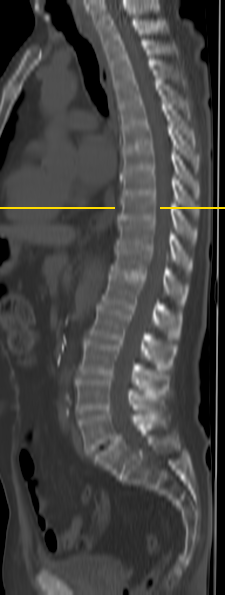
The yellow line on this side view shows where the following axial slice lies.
The line runs through the body of T10.
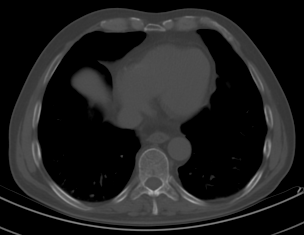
Axial CT, bone window.
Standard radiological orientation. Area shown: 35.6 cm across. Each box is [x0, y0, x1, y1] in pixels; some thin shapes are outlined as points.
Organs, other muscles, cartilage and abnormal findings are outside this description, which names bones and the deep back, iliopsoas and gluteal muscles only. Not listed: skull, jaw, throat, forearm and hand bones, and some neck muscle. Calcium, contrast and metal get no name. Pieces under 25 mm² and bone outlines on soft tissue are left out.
Labeled structures:
- Part of T9: [153, 200, 156, 213]
- T10 vertebra: [130, 148, 178, 199]
- Left 6th rib: [250, 67, 263, 91]
- Left 7th rib: [265, 106, 272, 127]
- Left 8th rib: [263, 140, 270, 157]
- Left 9th rib: [236, 172, 261, 199]
- Left 10th rib: outline 170,177 188,194 202,201 204,205 191,202 183,197 179,190 169,181
- Right 6th rib: [44, 56, 59, 83]
- Right 7th rib: [32, 103, 40, 127]
- Right 8th rib: [32, 143, 40, 167]
- Right 9th rib: outline 53,184 71,198 91,209 81,209 68,203 55,192 51,186
- Right 10th rib: [112, 189, 127, 202]
- Sternum: [144, 24, 164, 30]
- Left deep back muscles: [158, 197, 193, 213]
- Right deep back muscles: [116, 197, 150, 212]